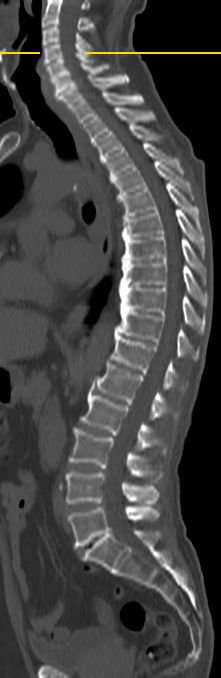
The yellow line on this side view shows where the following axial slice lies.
Level: C4.
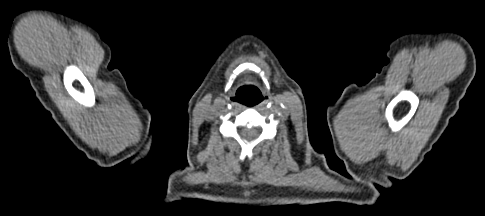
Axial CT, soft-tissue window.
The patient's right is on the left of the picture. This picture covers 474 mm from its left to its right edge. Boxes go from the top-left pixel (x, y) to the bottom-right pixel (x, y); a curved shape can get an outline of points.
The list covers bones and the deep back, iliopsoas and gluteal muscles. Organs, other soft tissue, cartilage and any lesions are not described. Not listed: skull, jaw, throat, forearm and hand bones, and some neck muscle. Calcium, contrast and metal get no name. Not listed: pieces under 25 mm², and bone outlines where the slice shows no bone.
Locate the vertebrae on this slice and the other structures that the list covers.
[{"structure": "C4 vertebra", "location": "outline (245, 110) (254, 110) (263, 116) (265, 125) (270, 123) (269, 116) (272, 115) (277, 124) (274, 137) (262, 138) (251, 148) (251, 157) (245, 155) (241, 160) (239, 142) (231, 135) (222, 134) (219, 128) (234, 125) (236, 116) and (221, 113) to (231, 120)"}, {"structure": "part of C5", "location": "(221, 122) to (231, 126)"}, {"structure": "left humerus", "location": "(385, 90) to (417, 132)"}, {"structure": "right humerus", "location": "(64, 65) to (94, 106)"}]